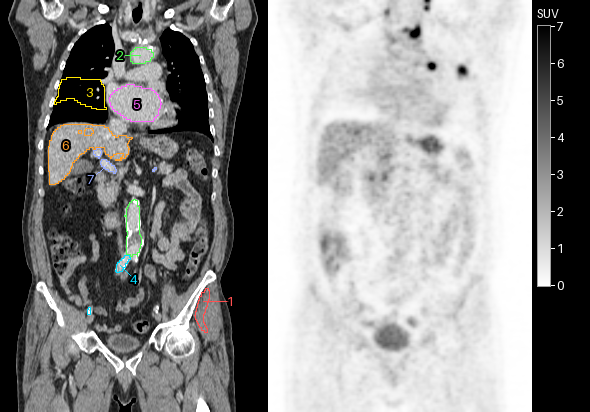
PET/CT with FDG, coronal view; CT on the left, PET in inverted gray scale on the right.
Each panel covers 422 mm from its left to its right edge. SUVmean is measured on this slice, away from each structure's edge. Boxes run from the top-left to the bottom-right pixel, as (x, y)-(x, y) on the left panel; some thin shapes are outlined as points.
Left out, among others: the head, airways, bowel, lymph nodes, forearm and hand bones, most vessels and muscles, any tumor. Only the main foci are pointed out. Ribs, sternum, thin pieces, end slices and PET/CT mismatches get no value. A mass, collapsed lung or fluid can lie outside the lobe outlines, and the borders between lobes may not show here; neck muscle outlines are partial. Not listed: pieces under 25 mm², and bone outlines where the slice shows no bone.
The plane lies in the middle of the trunk.
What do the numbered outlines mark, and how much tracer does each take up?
1: left gluteus minimus, mean SUV 0.7
2: aorta, mean SUV 1.3, below the liver
3: middle lobe of the right lung, mean SUV 0.8, well below the liver
4: right iliac or femoral artery, mean SUV 1.3, below the liver
5: left atrium, mean SUV 1.6, below the liver
6: liver, mean SUV 2.2
7: portal or splenic vein, mean SUV 1.4, below the liver
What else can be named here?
Bladder: (107, 333)-(138, 351); SUV up to 4.3 here
Gallbladder: (71, 159)-(92, 173); mean SUV 1.1, below the liver
Lower lobe of the left lung: outline (198, 103) (206, 105) (207, 124) (212, 139) (198, 130) (178, 130) (177, 132) (164, 132) (163, 134) (149, 132) (175, 127) (179, 123) (180, 114) (200, 107) (201, 105); mean SUV 0.4, well below the liver
Lower lobe of the right lung: (48, 99)-(106, 126); mean SUV 0.3, well below the liver
Upper lobe of the left lung: (160, 30)-(206, 113); mean SUV 0.7, well below the liver
Upper lobe of the right lung: (62, 24)-(113, 80); mean SUV 0.6, well below the liver
Pancreas: (98, 180)-(119, 207) and (157, 161)-(172, 173); mean SUV 2.0, similar to the liver
Stomach with its contents: outline (166, 137) (173, 140) (178, 146) (177, 151) (168, 158) (163, 158) (141, 143) (147, 140) (156, 152) (159, 154) (162, 154) (163, 152) (168, 154) (174, 146)
Left lobe of the thyroid: (142, 0)-(149, 21)
Right lobe of the thyroid: (124, 2)-(131, 23)
Heart muscle: (150, 99)-(175, 128); mean SUV 1.9, similar to the liver
Left ventricle: (154, 105)-(164, 121)
Left common iliac artery: (132, 255)-(137, 261)
Left iliac artery: (154, 305)-(158, 312)
Left iliac vein: (154, 313)-(160, 321)
Right iliac vein: (86, 315)-(92, 323)
IVC: (109, 120)-(126, 136) and (118, 236)-(121, 244); mean SUV 1.7, below the liver
Pulmonary artery: (124, 64)-(159, 80); mean SUV 1.4, below the liver
Left gluteus medius: (205, 288)-(219, 327); mean SUV 0.9
Right gluteus minimus: (40, 300)-(45, 308)
Left iliopsoas muscle: (162, 275)-(201, 319) and (183, 346)-(198, 375); mean SUV 0.8
Right iliopsoas muscle: (55, 298)-(84, 334) and (52, 348)-(68, 366); mean SUV 1.0
Left iliac bone and acetabulum: outline (208, 270) (214, 273) (215, 278) (201, 288) (188, 318) (186, 329) (173, 330) (168, 335) (168, 338) (164, 339) (160, 349) (148, 344) (154, 328) (159, 324) (170, 322) (180, 314) (189, 298) (198, 289); mean SUV 1.2
Left pubis: (126, 350)-(141, 374); mean SUV 1.3
Right pelvic bone: outline (87, 331) (88, 333) (94, 331) (100, 342) (122, 361) (123, 366) (118, 372) (98, 349) (85, 351) (79, 347) (75, 337) (79, 333) (86, 333); mean SUV 1.4
Right iliac bone: outline (39, 281) (42, 281) (47, 288) (55, 308) (62, 318) (62, 325) (58, 323) (56, 311) (49, 306) (45, 296) (38, 291) (37, 283); mean SUV 1.5
Left clavicle: (165, 9)-(173, 18)
Right clavicle: (98, 6)-(107, 12)
Left femur: (165, 330)-(193, 357) and (196, 397)-(208, 411); mean SUV 0.5
Right femur: (70, 345)-(73, 349)
Left humerus: (210, 0)-(232, 20); mean SUV 0.5
Right humerus: (40, 0)-(62, 18); mean SUV 0.7
Right ribs: (94, 21)-(104, 25) and (79, 30)-(85, 35) and (67, 43)-(72, 50) and (60, 62)-(64, 70) and (54, 81)-(58, 89) and (49, 97)-(53, 106) and (45, 116)-(48, 126) and (38, 140)-(42, 149) and (39, 167)-(42, 173)
Left ribs: (169, 24)-(181, 31) and (190, 39)-(196, 44) and (199, 56)-(203, 63) and (204, 75)-(208, 83) and (207, 94)-(211, 102) and (209, 109)-(212, 117) and (210, 125)-(214, 136) and (215, 146)-(218, 154) and (213, 169)-(215, 177) and (211, 193)-(214, 199)
On PET there is increased uptake at (110, 337)-(128, 345) and (112, 333)-(114, 336), in or next to the bladder (brightest of these: SUV up to 4.3 here).
Focal uptake in the chest, left of the midline, next to the upper lobe of the left lung and the pulmonary artery, at (159, 62)-(168, 70): peak above the display maximum of SUV 7. There is a focus of increased uptake in the chest, near the midline (peak above the display maximum of SUV 7), at (134, 24)-(152, 38). There is a focus of increased uptake in the left lung field, in or next to the upper lobe of the left lung (peak above the display maximum of SUV 7), at (189, 66)-(199, 76). Focal uptake in the lower neck, left of the midline, at (155, 0)-(162, 10): SUV up to 6.9 here. Focal uptake in the lower neck, right of the midline, at (116, 9)-(120, 14): SUV up to 4.2 here.